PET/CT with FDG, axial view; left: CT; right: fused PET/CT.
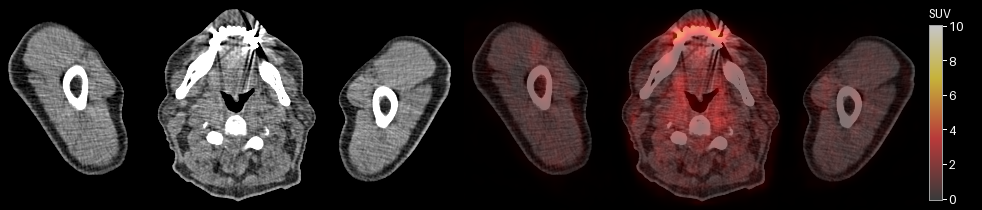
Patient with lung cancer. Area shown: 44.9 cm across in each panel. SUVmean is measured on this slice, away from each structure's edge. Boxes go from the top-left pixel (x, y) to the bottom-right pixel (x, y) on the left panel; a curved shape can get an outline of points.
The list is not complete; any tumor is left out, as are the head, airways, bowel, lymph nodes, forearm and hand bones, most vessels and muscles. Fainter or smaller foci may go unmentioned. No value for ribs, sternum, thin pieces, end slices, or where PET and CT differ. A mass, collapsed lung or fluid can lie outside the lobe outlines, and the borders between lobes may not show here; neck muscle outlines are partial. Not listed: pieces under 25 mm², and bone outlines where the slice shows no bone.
Level of the upper cervical spine.
Left humerus (373, 85) to (397, 128): mean SUV 0.6. Right humerus (63, 65) to (87, 110): mean SUV 1.3. Cervical vertebrae (parts of two levels): (225, 116) to (245, 133) and (206, 131) to (221, 142) and (251, 137) to (262, 148) and (246, 140) to (258, 148).
An area of increased uptake lies at the level of the upper neck, over 4 cm in front of the spine, near the midline, covering (204, 22) to (264, 43); SUV up to 4.8 here. There is a focus of increased uptake at the level of the upper neck, left of the midline, beside the spine (SUV up to 3.7 here), at (250, 116) to (258, 125).